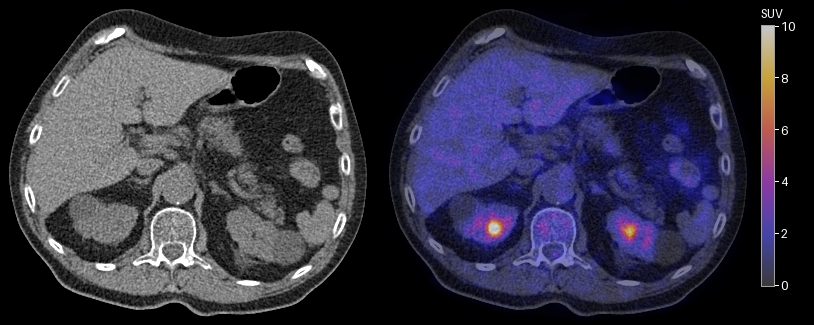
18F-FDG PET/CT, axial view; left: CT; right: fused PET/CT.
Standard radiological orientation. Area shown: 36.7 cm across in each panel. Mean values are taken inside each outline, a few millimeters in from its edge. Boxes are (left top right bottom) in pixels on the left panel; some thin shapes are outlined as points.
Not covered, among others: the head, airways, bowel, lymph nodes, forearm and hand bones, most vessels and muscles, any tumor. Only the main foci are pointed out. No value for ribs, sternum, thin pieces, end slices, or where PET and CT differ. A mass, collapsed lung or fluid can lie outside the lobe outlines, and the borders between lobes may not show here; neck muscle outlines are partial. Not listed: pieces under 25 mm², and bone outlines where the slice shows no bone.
The slice passes through the abdomen.
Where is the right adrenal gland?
At (130 176 149 184).
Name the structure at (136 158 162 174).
Inferior vena cava, SUVmean about 1.3.
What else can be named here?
Left kidney: (227 207 286 260); SUVmean about 3.0
Vertebra: (133 207 208 268); SUVmean about 2.3
Left adrenal gland: (209 181 229 198)
Left deep back muscles: (178 267 249 300); SUVmean about 0.8
Portal and splenic vein: (143 135 171 148) and (229 179 249 197); SUVmean about 1.1
Stomach: (201 65 280 111); SUVmean about 0.5
Right psoas: (141 236 146 246)
Right ribs: (53 76 69 95) and (30 124 42 143) and (26 185 34 209) and (49 238 62 252) and (96 264 114 269)
Right deep back muscles: (89 267 166 292); SUVmean about 0.9
Pancreas: (196 116 242 155) and outline 244,162 248,162 257,179 257,189 263,195 274,196 275,206 283,212 282,221 276,221 256,208 256,199 249,194 249,185 240,181 236,171; SUVmean about 1.3
Spleen: (300 201 334 243); SUVmean about 1.5
Left ribs: (330 104 340 128) and (341 153 349 172) and (333 213 345 235) and (293 266 311 277) and (240 281 260 285)
Liver: (32 45 232 214); SUVmean about 1.8
Aorta: (163 175 194 203); SUVmean about 1.6
Right kidney: (72 196 137 241); SUVmean about 3.4
On PET there is increased uptake at (240 222 256 241), in or next to the left kidney (peak SUV 9.3 in this picture). Increased uptake in or close to the right kidney lies at (105 217 129 237); peak over SUV 10, where the scale ends.